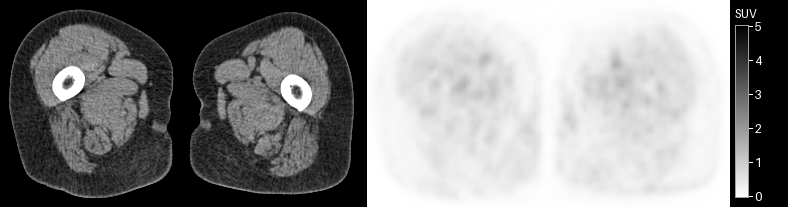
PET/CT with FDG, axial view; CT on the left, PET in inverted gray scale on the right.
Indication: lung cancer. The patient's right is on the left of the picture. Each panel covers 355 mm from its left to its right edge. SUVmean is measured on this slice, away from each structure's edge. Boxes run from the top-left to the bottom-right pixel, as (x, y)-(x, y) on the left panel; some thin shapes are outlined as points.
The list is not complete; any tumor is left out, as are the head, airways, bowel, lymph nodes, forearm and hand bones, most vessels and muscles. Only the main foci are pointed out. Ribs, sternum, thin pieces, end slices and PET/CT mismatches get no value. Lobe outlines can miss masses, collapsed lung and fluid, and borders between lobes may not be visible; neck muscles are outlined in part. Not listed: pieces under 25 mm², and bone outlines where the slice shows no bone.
Level of the upper thighs, below the pelvic bones.
| Structure | Location | Uptake |
|---|---|---|
| left gluteus maximus | (284, 122)-(315, 166) | mean SUV 0.6 |
| right gluteus maximus | (54, 119)-(86, 164) | mean SUV 0.5 |
| left femur | (281, 74)-(311, 111) | mean SUV 0.8 |
| right femur | (52, 66)-(84, 101) | mean SUV 0.7 |